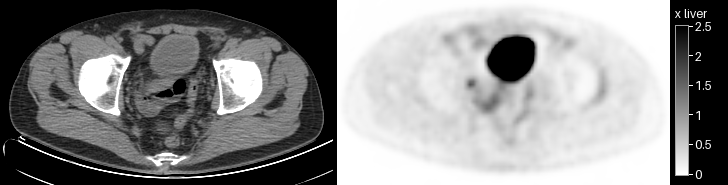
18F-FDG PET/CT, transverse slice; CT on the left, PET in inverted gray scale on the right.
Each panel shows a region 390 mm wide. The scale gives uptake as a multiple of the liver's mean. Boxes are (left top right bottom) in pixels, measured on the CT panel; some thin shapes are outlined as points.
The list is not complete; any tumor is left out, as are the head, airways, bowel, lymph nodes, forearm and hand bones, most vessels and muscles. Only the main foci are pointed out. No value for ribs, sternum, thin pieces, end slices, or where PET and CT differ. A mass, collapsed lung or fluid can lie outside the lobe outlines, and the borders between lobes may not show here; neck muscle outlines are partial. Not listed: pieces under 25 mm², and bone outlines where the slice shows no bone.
The slice passes through the pelvis.
Bladder (148 34 199 86): peak above the display maximum of 2.5 x liver. Left external iliac or femoral artery at (226 38 237 47). The right external iliac or femoral artery is at (106 37 114 44). Left external iliac or femoral vein: (219 46 227 56). The right external iliac or femoral vein is at (113 42 123 53). The left gluteus maximus is at (196 113 295 160), about 0.2 x liver. Right gluteus maximus (40 107 142 161): about 0.3 x liver. Left gluteus medius, (264 70 302 117), about 0.3 x liver. The right gluteus medius is at (29 59 62 106), about 0.3 x liver. Left gluteus minimus, outline 278,63 284,67 278,91 264,106 252,108, about 0.4 x liver. The right gluteus minimus is at (57 63 83 101), about 0.4 x liver. Left iliopsoas muscle, (227 40 271 59), about 0.3 x liver. Right iliopsoas muscle, (72 35 112 55), about 0.3 x liver. The left iliac bone and acetabulum are at (214 59 261 114), about 0.2 x liver. Right iliac bone and acetabulum, (79 55 129 115), about 0.2 x liver. The sacrum is at (147 153 186 165). Left femur at (235 73 239 81).